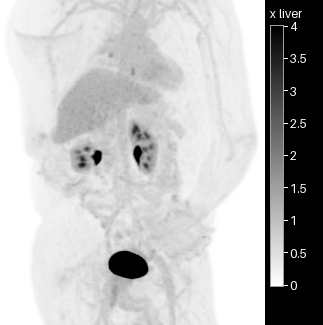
FDG PET maximum intensity projection (MIP), right anterior oblique view, rotated 35°, shoulders to thighs, in inverted gray scale.
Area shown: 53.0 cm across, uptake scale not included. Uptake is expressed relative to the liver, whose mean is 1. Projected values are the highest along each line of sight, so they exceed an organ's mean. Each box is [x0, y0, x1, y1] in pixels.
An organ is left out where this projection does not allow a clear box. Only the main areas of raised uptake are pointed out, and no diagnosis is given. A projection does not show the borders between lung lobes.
[{"structure": "heart", "location": "[114, 49, 185, 94]", "uptake": "peak uptake 1.4 times the liver's mean"}, {"structure": "liver", "location": "[50, 68, 157, 150]", "uptake": "projected value about 1.2 x the liver's mean"}, {"structure": "left kidney", "location": "[124, 119, 160, 177]", "uptake": "peak over 4 x liver, where the scale ends"}, {"structure": "right kidney", "location": "[67, 139, 100, 176]", "uptake": "peak over 4 x liver, where the scale ends"}, {"structure": "urinary bladder", "location": "[106, 250, 149, 280]", "uptake": "peak over 4 x liver, where the scale ends"}]